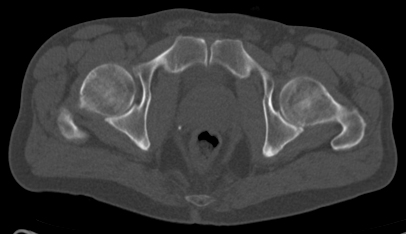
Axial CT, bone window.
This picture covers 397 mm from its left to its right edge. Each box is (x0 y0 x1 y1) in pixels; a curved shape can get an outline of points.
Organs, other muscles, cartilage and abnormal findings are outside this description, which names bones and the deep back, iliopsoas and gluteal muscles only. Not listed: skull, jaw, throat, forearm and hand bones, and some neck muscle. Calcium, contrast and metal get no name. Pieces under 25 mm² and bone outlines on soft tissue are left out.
The slice passes through the pelvis.
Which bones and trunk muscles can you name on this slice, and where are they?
[{"structure": "left acetabulum, ischium and pubic bone", "location": "outline 216,40 241,41 248,56 273,80 273,108 301,124 302,131 298,136 286,143 275,156 265,157 262,152 265,89 259,70 254,68 247,77 240,79 227,69 209,63 211,44"}, {"structure": "right hip bone", "location": "outline 179,35 202,38 207,57 205,63 196,63 181,72 159,69 153,73 145,120 150,145 147,151 143,151 105,118 140,103 143,87 132,67 147,63 164,52"}, {"structure": "coccyx or lowest sacrum", "location": "(188 195 212 205)"}, {"structure": "left femur", "location": "(279 75 365 149)"}, {"structure": "right femur", "location": "(78 62 135 118) and (58 108 85 139)"}, {"structure": "left gluteus maximus", "location": "(226 147 378 206)"}, {"structure": "right gluteus maximus", "location": "(31 138 175 203)"}, {"structure": "right gluteus medius", "location": "(34 95 59 132)"}, {"structure": "left iliopsoas", "location": "(294 49 338 91)"}, {"structure": "right iliopsoas", "location": "(92 35 125 56)"}]